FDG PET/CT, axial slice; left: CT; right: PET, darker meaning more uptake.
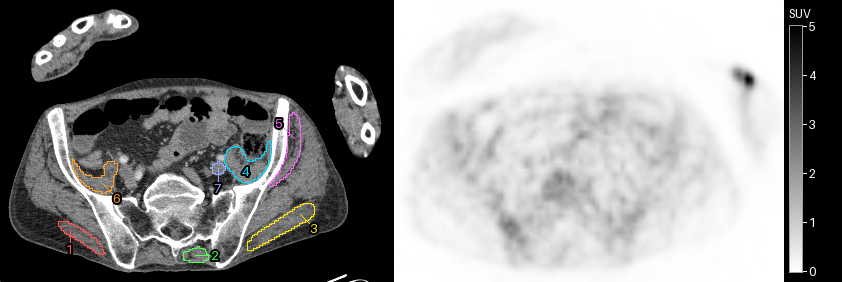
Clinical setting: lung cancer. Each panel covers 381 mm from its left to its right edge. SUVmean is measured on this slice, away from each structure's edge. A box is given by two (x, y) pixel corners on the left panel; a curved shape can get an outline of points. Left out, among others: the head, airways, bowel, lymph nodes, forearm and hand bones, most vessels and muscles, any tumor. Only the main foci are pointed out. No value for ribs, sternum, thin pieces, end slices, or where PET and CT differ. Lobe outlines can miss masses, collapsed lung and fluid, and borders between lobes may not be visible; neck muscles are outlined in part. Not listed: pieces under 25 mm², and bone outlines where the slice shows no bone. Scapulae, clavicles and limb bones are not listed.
The slice passes through the pelvis.
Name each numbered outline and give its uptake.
1: right gluteus maximus, mean SUV 0.3
2: left paraspinal muscles, mean SUV 0.5
3: left gluteus maximus, mean SUV 0.3
4: left iliopsoas muscle, mean SUV 0.7
5: left gluteus minimus, mean SUV 0.6
6: right iliopsoas muscle, mean SUV 0.8
7: left iliac vein
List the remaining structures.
Left iliac artery: (217, 154)-(223, 160)
Right iliac artery: (120, 155)-(128, 163)
Right iliac vein: (118, 164)-(133, 180)
Right paraspinal muscles: (140, 243)-(169, 263); mean SUV 0.7
Left gluteus medius: outline (303, 123) (311, 126) (319, 144) (322, 182) (316, 191) (295, 197) (252, 230) (251, 221) (258, 207) (297, 168) (303, 157); mean SUV 0.6
Right gluteus medius: outline (32, 152) (39, 152) (49, 177) (93, 214) (100, 227) (100, 236) (65, 214) (44, 208) (32, 199) (26, 180) (27, 161); mean SUV 0.5
Right gluteus minimus: outline (44, 131) (48, 132) (52, 154) (66, 183) (53, 176) (47, 166)
Left pelvic bone: outline (280, 98) (288, 101) (285, 156) (257, 201) (239, 250) (223, 267) (217, 267) (212, 240) (220, 223) (235, 206) (234, 187) (256, 181) (271, 162); mean SUV 1.2
Right pelvic bone: outline (55, 107) (62, 109) (68, 159) (77, 179) (95, 194) (113, 198) (114, 213) (128, 227) (131, 240) (136, 241) (131, 268) (123, 267) (114, 259) (92, 206) (61, 170) (47, 120) (47, 115); mean SUV 1.4
Sacrum: (114, 174)-(233, 256); mean SUV 1.2
There is increased uptake outside the named organs at (351, 76)-(357, 83) (peak above the display maximum of SUV 5).